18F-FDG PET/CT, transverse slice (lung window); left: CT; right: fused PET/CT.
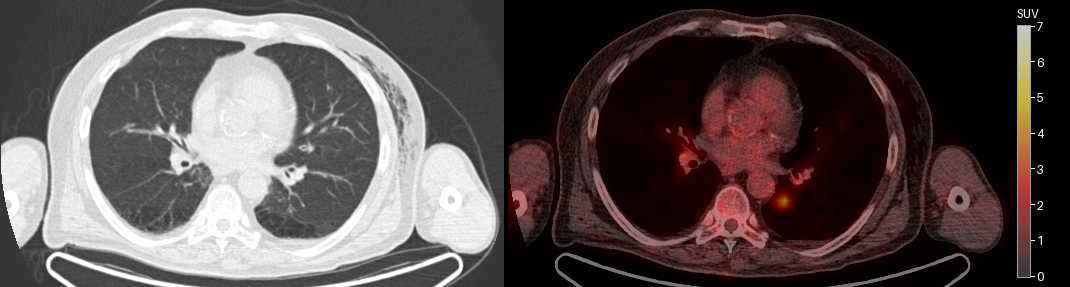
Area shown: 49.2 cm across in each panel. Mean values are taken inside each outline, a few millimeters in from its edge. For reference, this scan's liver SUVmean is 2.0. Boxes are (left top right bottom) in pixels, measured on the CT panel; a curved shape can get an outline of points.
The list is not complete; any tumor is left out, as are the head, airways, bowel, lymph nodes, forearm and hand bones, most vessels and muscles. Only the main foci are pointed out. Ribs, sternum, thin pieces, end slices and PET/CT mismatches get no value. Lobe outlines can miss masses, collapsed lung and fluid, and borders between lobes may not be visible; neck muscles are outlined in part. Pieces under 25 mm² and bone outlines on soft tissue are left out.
Chest.
Left lower lobe, (254 151 377 241) and (274 154 293 169), SUVmean 0.4, well below the liver. Right lower lobe, (91 151 213 235), SUVmean 0.3, well below the liver. The right middle lobe is at (89 59 216 158), SUVmean 0.3, well below the liver. Left upper lobe, (255 42 379 164), SUVmean 0.3, well below the liver. The right upper lobe is at (131 37 243 66), SUVmean 0.2, well below the liver. Myocardium (258 102 293 138): SUVmean 1.0, below the liver. The left atrium is at (204 133 268 169), SUVmean 1.5, below the liver. The right atrium is at (191 82 217 129), SUVmean 1.2, below the liver. Right ventricle (232 70 282 110): SUVmean 1.2, below the liver. Aorta (238 171 267 198) and (218 105 250 130): SUVmean 1.5, below the liver. Left deep back muscles, (226 242 273 263), SUVmean 0.7. Right deep back muscles (172 241 216 260): SUVmean 0.9. Left humerus, (440 187 461 210), SUVmean 0.5. Right humerus: (4 191 18 216). The sternum is at (228 23 260 36). Vertebrae (parts of two levels), (189 187 256 247) and (217 239 227 252), SUVmean 1.7. The right ribs are at (100 60 117 83) and (80 108 90 138) and outline 86,171 111,213 127,230 147,241 179,236 194,224 201,212 204,222 188,235 170,243 134,243 115,229 101,212 87,183. Left ribs: (360 74 379 101) and (378 136 388 172) and outline 361,208 364,210 356,223 327,249 314,255 288,252 308,250 327,241 344,228 and (242 216 249 227).
A focus of increased uptake lies in the left lung field, in or next to the left lower lobe, at (269 195 281 206); peak SUV 5.4 in this picture.